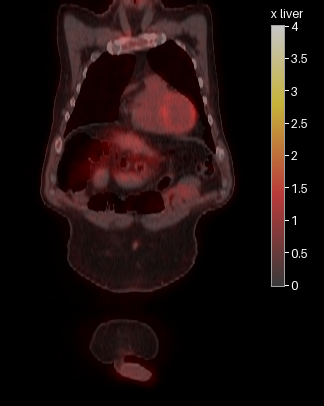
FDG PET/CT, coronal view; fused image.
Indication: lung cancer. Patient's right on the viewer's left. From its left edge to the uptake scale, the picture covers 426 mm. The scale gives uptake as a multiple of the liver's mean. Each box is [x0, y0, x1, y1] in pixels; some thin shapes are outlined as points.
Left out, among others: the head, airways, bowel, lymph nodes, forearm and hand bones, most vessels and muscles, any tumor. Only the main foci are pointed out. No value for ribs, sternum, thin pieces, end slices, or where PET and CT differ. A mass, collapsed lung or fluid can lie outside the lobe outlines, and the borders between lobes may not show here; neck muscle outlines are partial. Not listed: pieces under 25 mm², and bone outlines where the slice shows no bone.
The plane lies in the front part of the trunk.
Liver: [114, 134, 155, 155] and [115, 169, 149, 186] and [92, 166, 108, 186]. Middle lobe of the right lung [66, 87, 122, 130]: about 0.2 x liver. Upper lobe of the left lung outline 168,41 173,41 180,50 184,50 192,62 192,68 198,81 198,93 202,100 202,108 209,125 209,133 212,137 214,149 210,149 209,144 206,143 206,128 195,103 192,102 189,96 178,90 174,83 166,80 162,74 155,71 150,65 149,50 155,50 156,47 161,47 162,44 167,44: about 0.2 x liver. Upper lobe of the right lung [81, 53, 134, 90]: about 0.2 x liver. The heart muscle is at [160, 94, 195, 133], about 1.1 x liver. Left ventricle, [168, 100, 190, 130], about 0.8 x liver. The right ventricle is at [131, 78, 169, 133], about 0.7 x liver. Sternum at [119, 34, 154, 52]. Right ribs: [83, 69, 86, 77] and [77, 84, 80, 93] and [71, 100, 74, 105] and [65, 112, 69, 121] and [55, 137, 61, 146]. Left ribs: [177, 44, 184, 49] and [192, 59, 195, 68] and [199, 78, 202, 86] and [203, 97, 206, 105] and [208, 116, 212, 124].